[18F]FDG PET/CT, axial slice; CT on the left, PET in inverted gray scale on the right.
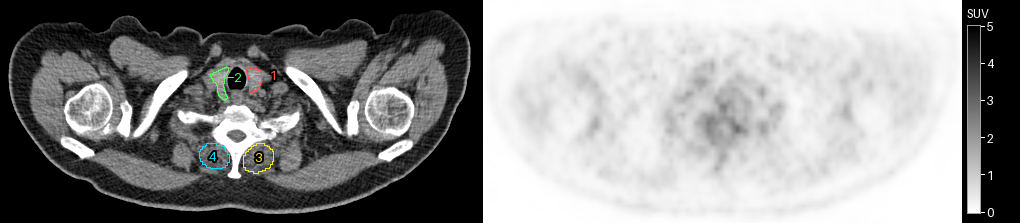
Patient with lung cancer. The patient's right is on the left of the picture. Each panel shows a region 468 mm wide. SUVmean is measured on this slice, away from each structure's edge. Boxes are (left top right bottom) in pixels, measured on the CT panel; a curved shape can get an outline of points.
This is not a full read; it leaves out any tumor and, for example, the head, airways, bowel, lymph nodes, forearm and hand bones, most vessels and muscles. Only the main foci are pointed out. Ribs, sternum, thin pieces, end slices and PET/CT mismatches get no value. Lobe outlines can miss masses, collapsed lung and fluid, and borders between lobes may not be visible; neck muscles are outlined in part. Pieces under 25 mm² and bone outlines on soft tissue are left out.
The slice passes through the thoracic inlet.
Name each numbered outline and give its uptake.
1: left thyroid lobe, SUVmean about 1.1
2: right thyroid lobe
3: left deep back muscles, SUVmean about 0.7
4: right deep back muscles, SUVmean about 0.9
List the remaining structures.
Left clavicle: outline 287,67 301,71 315,84 342,132 331,125 316,102 286,73; SUVmean about 0.3
Right clavicle: outline 180,71 186,71 186,77 159,106 146,129 132,136 146,116 159,86; SUVmean about 0.5
Left humerus: (365 87 413 135); SUVmean about 0.3
Right humerus: (64 84 112 133); SUVmean about 0.4
Left scapula: (343 103 376 136) and (379 140 411 160); SUVmean about 0.4
Right scapula: (96 104 132 138) and (62 137 93 157); SUVmean about 0.4
Vertebrae (parts of two levels): (225 106 253 116) and outline 225,120 233,123 250,120 256,128 275,134 272,139 254,141 242,151 236,165 238,178 228,174 233,170 230,149 211,134; SUVmean about 1.9
Right rib: (179 111 201 122)
Left rib: (260 114 298 131)